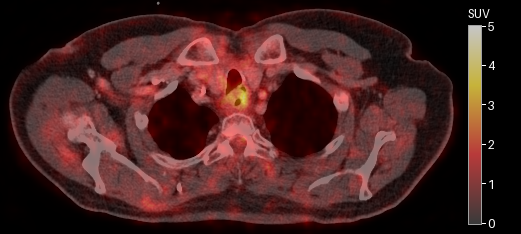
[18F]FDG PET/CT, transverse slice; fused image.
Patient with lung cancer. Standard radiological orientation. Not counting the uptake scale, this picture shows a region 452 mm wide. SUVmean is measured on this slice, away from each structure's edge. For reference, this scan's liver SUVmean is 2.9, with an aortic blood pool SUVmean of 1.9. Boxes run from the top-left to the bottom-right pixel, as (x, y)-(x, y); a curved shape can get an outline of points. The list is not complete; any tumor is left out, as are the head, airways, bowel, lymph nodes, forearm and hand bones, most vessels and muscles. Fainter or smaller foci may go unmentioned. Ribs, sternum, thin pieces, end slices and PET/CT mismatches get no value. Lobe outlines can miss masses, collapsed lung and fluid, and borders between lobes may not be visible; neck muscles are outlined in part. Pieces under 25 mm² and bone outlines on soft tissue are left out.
Level of the thoracic inlet.
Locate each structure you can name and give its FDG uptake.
The upper lobe of the left lung is at (266, 76)-(335, 155), mean SUV 0.5, well below the liver. Upper lobe of the right lung, (149, 90)-(216, 158), mean SUV 0.5, well below the liver. Left lobe of the thyroid, (231, 63)-(262, 89), mean SUV 1.5, below the liver. Right lobe of the thyroid (208, 67)-(226, 94): mean SUV 1.6, below the liver. Left paraspinal muscles, (245, 158)-(278, 184), mean SUV 1.0. The right paraspinal muscles are at (202, 158)-(235, 184), mean SUV 1.0. Left clavicle (255, 35)-(286, 63): mean SUV 1.1. Right clavicle (176, 38)-(217, 65): mean SUV 1.1. Right humerus at (60, 110)-(79, 132). Left scapula outline (380, 131) (391, 131) (395, 137) (386, 141) (377, 153) (367, 181) (371, 194) (368, 198) (359, 196) (362, 179) (358, 174) (338, 174) (328, 184) (312, 186) (329, 174) (347, 168) (356, 169) (367, 158): mean SUV 0.5. The right scapula is at outline (82, 116) (88, 117) (100, 134) (112, 140) (116, 145) (115, 152) (147, 179) (126, 164) (104, 156) (98, 171) (105, 190) (97, 192) (93, 178) (82, 166) (89, 153) (88, 146) (68, 136) (75, 121), mean SUV 0.7. The vertebrae (parts of two levels) are at (222, 113)-(253, 135) and (245, 136)-(273, 160) and (205, 141)-(231, 164), mean SUV 1.2. Right ribs at (154, 82)-(176, 100) and (135, 113)-(147, 129) and outline (220, 135) (216, 146) (202, 160) (187, 166) (166, 166) (151, 155) (184, 161) (198, 155). The left ribs are at (294, 68)-(319, 83) and (334, 95)-(347, 110) and (254, 130)-(271, 148) and (323, 136)-(342, 155).